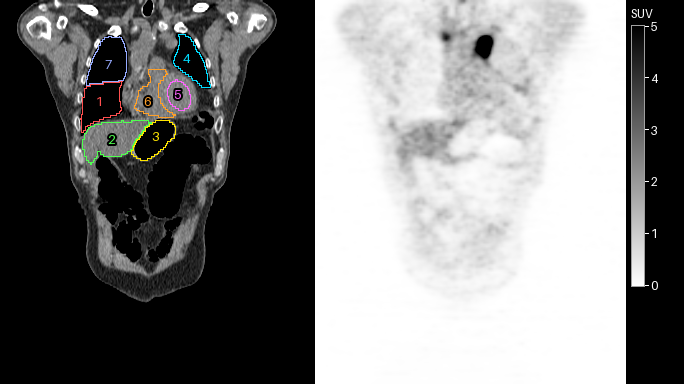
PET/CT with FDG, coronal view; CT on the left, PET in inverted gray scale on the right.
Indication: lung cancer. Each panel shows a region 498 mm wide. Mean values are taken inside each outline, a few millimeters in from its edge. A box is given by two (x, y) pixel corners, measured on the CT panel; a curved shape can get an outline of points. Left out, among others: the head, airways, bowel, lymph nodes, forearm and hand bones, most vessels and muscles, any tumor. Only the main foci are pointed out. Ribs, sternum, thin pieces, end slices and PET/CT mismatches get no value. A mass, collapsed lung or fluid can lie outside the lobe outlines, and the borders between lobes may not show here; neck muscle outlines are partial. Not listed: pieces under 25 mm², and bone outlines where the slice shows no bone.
The plane lies in the front part of the trunk.
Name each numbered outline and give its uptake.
1: right middle lobe, SUVmean 0.3
2: liver, SUVmean 1.8
3: stomach, SUVmean 0.4
4: left upper lobe, SUVmean 0.8
5: left ventricle, SUVmean 1.2
6: right ventricle, SUVmean 1.3
7: right upper lobe, SUVmean 0.4
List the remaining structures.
Right thyroid lobe: (139, 0)-(141, 3)
Myocardium: (159, 73)-(195, 115); SUVmean 1.1
Right atrium: (119, 77)-(137, 108); SUVmean 1.0
Aorta: (130, 34)-(154, 70); SUVmean 1.3
Pulmonary artery: (148, 58)-(163, 68); SUVmean 1.6
Left clavicle: (193, 4)-(207, 12) and (159, 22)-(166, 29)
Right clavicle: (79, 6)-(96, 14) and (55, 2)-(58, 5); SUVmean 0.5
Left humerus: (247, 13)-(265, 31); SUVmean 0.8
Right humerus: (26, 15)-(50, 38); SUVmean 0.7
Left scapula: (227, 13)-(236, 23)
Right scapula: (57, 15)-(66, 27) and (39, 6)-(45, 10)
Right ribs: (107, 26)-(120, 36) and (94, 39)-(99, 48) and (86, 58)-(90, 66) and (81, 75)-(85, 83) and (78, 94)-(81, 102) and (74, 118)-(80, 130) and (75, 146)-(80, 154)
Left ribs: (175, 22)-(186, 33) and (194, 39)-(198, 48) and (206, 58)-(210, 66) and (210, 77)-(213, 87) and (213, 97)-(218, 106) and (214, 118)-(221, 132) and (220, 148)-(222, 151)
A focus of increased uptake lies in the chest, left of the midline, next to the left upper lobe, at (157, 34)-(178, 63); peak above SUV 5, the top of the scale. A focus of increased uptake lies in the chest, right of the midline, at (126, 32)-(136, 40); peak SUV 4.6 in this picture.